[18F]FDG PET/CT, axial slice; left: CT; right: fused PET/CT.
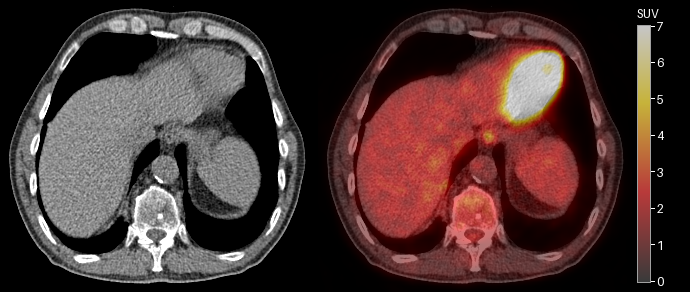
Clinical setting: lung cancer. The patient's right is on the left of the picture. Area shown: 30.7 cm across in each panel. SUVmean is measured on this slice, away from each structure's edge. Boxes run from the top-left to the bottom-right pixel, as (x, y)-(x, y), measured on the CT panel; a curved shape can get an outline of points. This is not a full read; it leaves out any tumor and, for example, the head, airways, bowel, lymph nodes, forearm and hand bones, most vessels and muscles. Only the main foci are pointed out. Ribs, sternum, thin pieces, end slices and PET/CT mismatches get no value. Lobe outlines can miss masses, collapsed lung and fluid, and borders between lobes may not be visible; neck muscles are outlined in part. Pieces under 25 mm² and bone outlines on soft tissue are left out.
Level of the lung bases and upper abdomen.
| Structure | Location | Uptake |
|---|---|---|
| liver | (39, 61)-(199, 237) | SUVmean 2.2 |
| left lower lobe | outline (243, 89) (269, 97) (278, 147) (276, 202) (262, 230) (252, 240) (228, 250) (214, 250) (197, 242) (189, 233) (183, 194) (185, 192) (188, 202) (199, 214) (229, 223) (247, 217) (256, 205) (263, 185) (262, 161) (253, 141) (228, 113) (228, 104) and (176, 147)-(184, 174) | SUVmean 0.4 |
| right lower lobe | outline (117, 223) (127, 224) (124, 236) (113, 248) (99, 253) (66, 245) (51, 226) (66, 238) (85, 241) (101, 237) and (133, 144)-(158, 177) and (45, 98)-(64, 122) | - |
| right middle lobe | (52, 33)-(155, 99) | SUVmean 0.2 |
| left upper lobe | (245, 58)-(267, 96) | - |
| spleen | (197, 137)-(259, 203) | SUVmean 2.2 |
| stomach | (188, 129)-(216, 160) | - |
| myocardium | (206, 55)-(244, 97) | peak above SUV 7, the top of the scale |
| left ventricle | (217, 61)-(239, 83) | SUVmean 6.7 |
| right ventricle | (186, 47)-(222, 77) | SUVmean 4.9 |
| aorta | (151, 154)-(178, 182) | SUVmean 1.6 |
| inferior vena cava | (133, 126)-(155, 146) | SUVmean 2.5 |
| left deep back muscles | (163, 249)-(218, 271) | SUVmean 0.9 |
| right deep back muscles | (103, 251)-(152, 271) | SUVmean 1.1 |
| sternum | (155, 32)-(173, 36) | - |
| vertebrae (parts of two levels) | (133, 186)-(179, 243) and (149, 244)-(170, 270) | SUVmean 2.7 |
| right ribs | (60, 49)-(73, 68) and (40, 94)-(50, 117) and (31, 134)-(39, 153) and (29, 174)-(36, 193) and (39, 215)-(55, 242) and (126, 227)-(135, 244) and (74, 255)-(98, 262) | - |
| left ribs | (254, 58)-(262, 71) and (273, 101)-(281, 125) and (279, 140)-(287, 156) and (279, 169)-(284, 188) and (266, 207)-(279, 234) and (178, 225)-(186, 240) and (220, 252)-(244, 259) | - |